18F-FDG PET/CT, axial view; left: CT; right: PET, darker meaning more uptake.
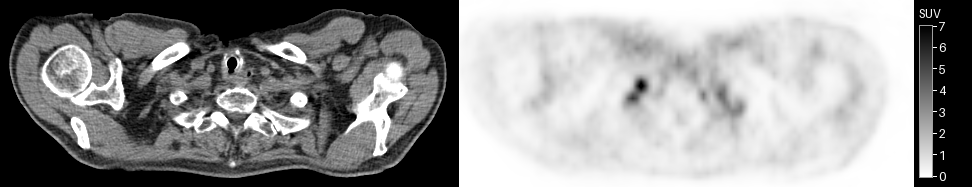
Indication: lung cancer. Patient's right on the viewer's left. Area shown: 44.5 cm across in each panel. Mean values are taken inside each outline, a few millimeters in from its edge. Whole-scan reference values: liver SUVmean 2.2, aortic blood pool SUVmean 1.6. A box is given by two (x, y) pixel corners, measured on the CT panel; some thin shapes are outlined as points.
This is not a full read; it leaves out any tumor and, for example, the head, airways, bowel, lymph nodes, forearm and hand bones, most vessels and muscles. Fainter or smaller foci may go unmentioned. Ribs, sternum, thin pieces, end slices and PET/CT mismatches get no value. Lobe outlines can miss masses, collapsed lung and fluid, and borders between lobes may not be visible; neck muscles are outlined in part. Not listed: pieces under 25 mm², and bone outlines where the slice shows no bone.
Lower neck and top of the chest.
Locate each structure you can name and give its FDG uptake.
| Structure | Location | Uptake |
|---|---|---|
| left deep back muscles | (240, 132)-(272, 158) | SUVmean 0.8 |
| right deep back muscles | (196, 130)-(229, 154) | SUVmean 0.6 |
| left clavicle | (267, 42)-(306, 63) | SUVmean 1.3 |
| right clavicle | (150, 42)-(189, 72) | SUVmean 2.1 |
| left humerus | (378, 62)-(404, 82) | - |
| right humerus | (41, 45)-(91, 98) | SUVmean 0.6 |
| left scapula | (353, 76)-(406, 155) | SUVmean 1.1 |
| right scapula | (69, 60)-(124, 109) and (70, 117)-(89, 147) | SUVmean 0.9 |
| vertebrae (parts of two levels) | (217, 87)-(255, 111) and (194, 112)-(227, 132) and (245, 113)-(275, 135) and (217, 121)-(226, 128) | SUVmean 1.2 |
| right ribs | (171, 92)-(186, 105) and (176, 110)-(204, 126) | - |
| left ribs | (291, 93)-(306, 106) and (262, 109)-(307, 134) | - |
There is a focus of increased uptake in the lower neck, right of the midline, next to a right rib (peak above SUV 7, the top of the scale), at (167, 77)-(189, 104). Focal uptake in the lower neck, left of the midline, next to a left rib, at (257, 86)-(282, 114): peak SUV 4.3 in this picture. A focus of increased uptake lies in the lower neck, right of the midline, at (218, 58)-(222, 66); peak SUV 3.3 in this picture.